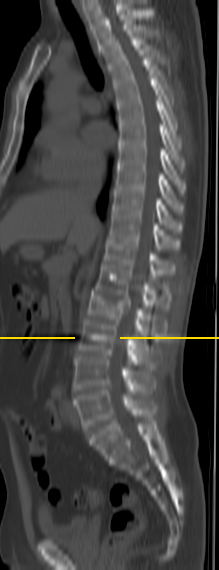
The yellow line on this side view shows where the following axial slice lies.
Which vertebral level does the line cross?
The line runs through the body of L3.
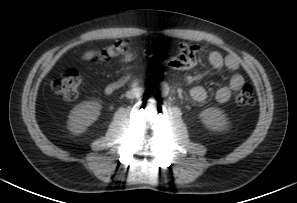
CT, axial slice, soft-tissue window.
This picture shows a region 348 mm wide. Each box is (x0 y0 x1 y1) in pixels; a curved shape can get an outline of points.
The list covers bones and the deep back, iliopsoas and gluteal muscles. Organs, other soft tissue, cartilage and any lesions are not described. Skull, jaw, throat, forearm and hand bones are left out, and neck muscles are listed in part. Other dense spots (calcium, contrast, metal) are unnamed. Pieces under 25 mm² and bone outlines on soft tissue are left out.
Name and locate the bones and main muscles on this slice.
The part of L2 is at (136 140 142 149) and (142 161 147 169) and (150 142 156 148). L3 vertebra: outline 148,99 155,100 159,106 164,103 167,122 164,125 163,117 159,116 157,118 160,132 163,135 169,136 185,152 175,149 169,143 165,142 157,145 155,141 151,140 156,134 151,128 139,130 138,132 141,134 142,139 136,140 136,134 144,114 141,111 139,112 133,125 130,125 130,113 138,101 145,105 and (108 136 126 145). Left deep back muscles at (157 154 202 182). Right deep back muscles: (89 152 135 181). Left psoas: (169 112 186 141). The right psoas is at (109 109 125 137).